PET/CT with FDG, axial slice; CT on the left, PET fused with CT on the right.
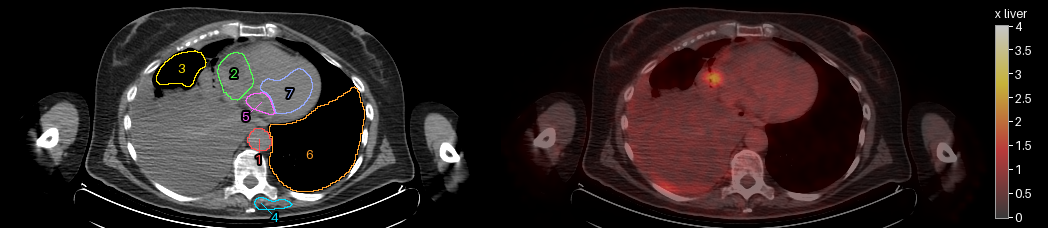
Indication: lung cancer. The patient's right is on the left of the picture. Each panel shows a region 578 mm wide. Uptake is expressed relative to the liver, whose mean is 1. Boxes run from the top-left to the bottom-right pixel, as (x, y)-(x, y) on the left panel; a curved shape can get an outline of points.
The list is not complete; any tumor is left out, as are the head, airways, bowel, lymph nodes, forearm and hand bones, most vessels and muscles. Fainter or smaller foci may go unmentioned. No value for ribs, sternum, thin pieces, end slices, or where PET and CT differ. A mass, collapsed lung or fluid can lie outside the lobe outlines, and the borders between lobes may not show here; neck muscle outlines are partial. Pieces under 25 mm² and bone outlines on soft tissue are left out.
Thoracic level.
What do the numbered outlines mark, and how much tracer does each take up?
1: aorta, mean uptake 0.8 times the liver's
2: right atrium, mean uptake 0.7 times the liver's
3: right middle lobe, mean uptake 0.3 times the liver's
4: left deep back muscles, mean uptake 0.3 times the liver's
5: left atrium, mean uptake 0.7 times the liver's
6: left lower lobe, mean uptake 0.2 times the liver's
7: left ventricle, mean uptake 0.7 times the liver's
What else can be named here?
Left upper lobe: outline (278, 38) (309, 46) (339, 69) (353, 86) (327, 103) (318, 105) (323, 90) (322, 74) (312, 60); mean uptake 0.2 times the liver's
Right upper lobe: (202, 42)-(226, 62)
Myocardium: outline (296, 61) (304, 62) (317, 71) (321, 81) (319, 96) (302, 116) (292, 120) (280, 120) (275, 114) (291, 113) (305, 104) (313, 89) (312, 78) (300, 67) (279, 79) (267, 76)
Right ventricle: (244, 45)-(296, 76); mean uptake 0.5 times the liver's
Inferior vena cava: (223, 95)-(235, 103)
Right deep back muscles: (208, 195)-(245, 209); mean uptake 0.3 times the liver's
Left humerus: (440, 142)-(458, 162); mean uptake 0.2 times the liver's
Right humerus: (37, 128)-(58, 146); mean uptake 0.3 times the liver's
Sternum: (240, 25)-(266, 35)
Vertebra: (225, 150)-(276, 199); mean uptake 0.6 times the liver's
Right ribs: (144, 61)-(158, 73) and (127, 87)-(135, 100) and (124, 115)-(129, 129) and (128, 143)-(135, 160) and (154, 183)-(199, 200)
Left ribs: (323, 55)-(340, 67) and (352, 77)-(363, 91) and (366, 105)-(372, 119) and (362, 130)-(367, 145) and (347, 157)-(362, 178) and (288, 192)-(322, 200)
A focus of increased uptake lies in the chest, right of the midline, next to the right atrium, at (207, 71)-(221, 86); peak uptake 2.4 times the liver's mean. Focal uptake in the chest, right of the midline, next to a right rib, at (165, 183)-(176, 189): peak uptake 1.6 times the liver's mean.